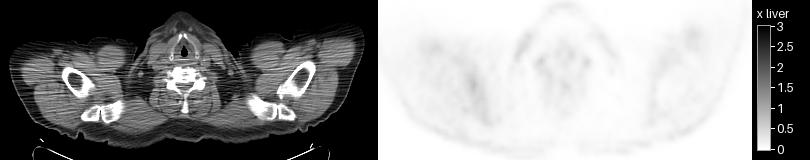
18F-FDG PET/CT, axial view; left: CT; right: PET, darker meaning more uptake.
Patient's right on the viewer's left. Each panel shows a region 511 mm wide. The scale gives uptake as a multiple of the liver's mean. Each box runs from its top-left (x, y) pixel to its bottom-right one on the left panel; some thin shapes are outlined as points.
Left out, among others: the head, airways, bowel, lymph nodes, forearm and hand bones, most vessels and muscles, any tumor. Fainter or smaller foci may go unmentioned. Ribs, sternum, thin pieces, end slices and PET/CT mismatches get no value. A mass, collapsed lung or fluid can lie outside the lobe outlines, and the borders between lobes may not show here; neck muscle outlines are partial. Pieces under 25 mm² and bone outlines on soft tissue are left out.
Middle of the neck.
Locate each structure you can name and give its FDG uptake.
[{"structure": "left deep back muscles (part)", "location": "(192, 98) to (205, 113)"}, {"structure": "right deep back muscles (part)", "location": "(164, 102) to (173, 111)"}, {"structure": "left clavicle", "location": "(249, 97) to (277, 118)"}, {"structure": "right clavicle", "location": "(101, 102) to (121, 121)", "uptake": "mean uptake 0.4 times the liver's"}, {"structure": "left humerus", "location": "(278, 60) to (315, 97)", "uptake": "mean uptake 0.1 times the liver's"}, {"structure": "right humerus", "location": "(61, 66) to (93, 97)", "uptake": "mean uptake 0.2 times the liver's"}, {"structure": "left scapula", "location": "(277, 102) to (293, 119)", "uptake": "mean uptake 0.2 times the liver's"}, {"structure": "right scapula", "location": "(82, 104) to (100, 120)", "uptake": "mean uptake 0.3 times the liver's"}, {"structure": "cervical vertebrae (parts of two levels)", "location": "(165, 68) to (205, 98) and (196, 80) to (202, 83) and (183, 101) to (186, 111)", "uptake": "mean uptake 0.2 times the liver's"}]